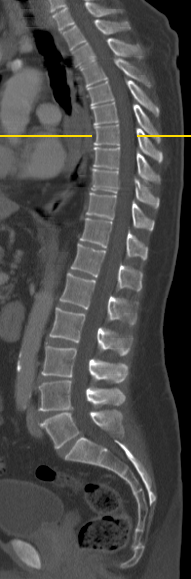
Sagittal CT along the spine; the yellow line, broken over the vertebra, marks the level of the next picture.
The line crosses the T7 vertebral body.
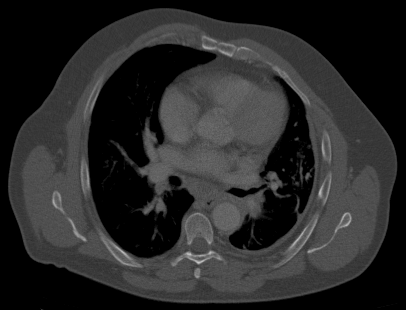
CT, axial slice, bone window.
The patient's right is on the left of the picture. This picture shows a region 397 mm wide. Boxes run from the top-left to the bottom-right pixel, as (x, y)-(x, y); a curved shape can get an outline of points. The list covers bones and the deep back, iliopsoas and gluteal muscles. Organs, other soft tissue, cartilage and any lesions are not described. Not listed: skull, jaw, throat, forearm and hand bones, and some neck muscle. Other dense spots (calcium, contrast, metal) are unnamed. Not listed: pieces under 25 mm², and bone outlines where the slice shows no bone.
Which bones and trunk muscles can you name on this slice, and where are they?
| Structure | Location |
|---|---|
| part of T6 | (194, 267)-(199, 276) |
| T7 vertebra | (185, 213)-(213, 244) and (171, 250)-(227, 266) |
| left 4th rib | (280, 72)-(310, 105) |
| left 5th rib | (322, 134)-(330, 164) |
| left 6th rib | (319, 174)-(330, 204) |
| left 7th rib | outline (312, 219) (316, 221) (304, 244) (284, 264) (272, 267) (282, 261) (286, 250) |
| right 5th rib | (83, 82)-(99, 121) |
| right 6th rib | (81, 160)-(90, 196) |
| right 7th rib | outline (101, 236) (124, 251) (135, 262) (140, 263) (142, 267) (129, 266) (115, 258) |
| sternum | (199, 35)-(235, 56) |
| left scapula | (308, 212)-(351, 252) |
| right scapula | (52, 191)-(85, 240) |
| left deep back muscles | (203, 262)-(239, 281) |
| right deep back muscles | (158, 262)-(193, 281) |